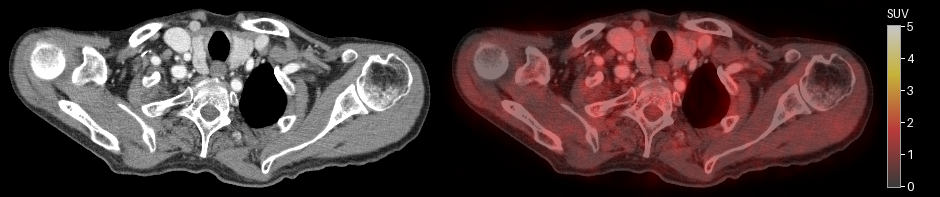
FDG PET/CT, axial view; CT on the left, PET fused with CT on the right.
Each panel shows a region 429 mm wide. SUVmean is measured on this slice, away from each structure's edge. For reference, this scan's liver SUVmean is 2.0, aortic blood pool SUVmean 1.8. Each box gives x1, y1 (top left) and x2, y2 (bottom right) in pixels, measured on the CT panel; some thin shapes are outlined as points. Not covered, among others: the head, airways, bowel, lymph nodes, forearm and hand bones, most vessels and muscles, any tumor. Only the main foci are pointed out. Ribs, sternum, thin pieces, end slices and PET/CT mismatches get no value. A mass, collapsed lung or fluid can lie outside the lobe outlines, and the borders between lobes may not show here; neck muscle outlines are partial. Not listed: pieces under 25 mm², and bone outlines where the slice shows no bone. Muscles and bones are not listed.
The slice passes through the thoracic inlet.
Left upper lobe, x1=240 y1=64 x2=284 y2=127, SUVmean about 0.5, well below the liver. The left thyroid lobe is at x1=229 y1=36 x2=252 y2=67, SUVmean about 1.4, below the liver. Right thyroid lobe x1=192 y1=36 x2=207 y2=73: SUVmean about 1.1, below the liver.